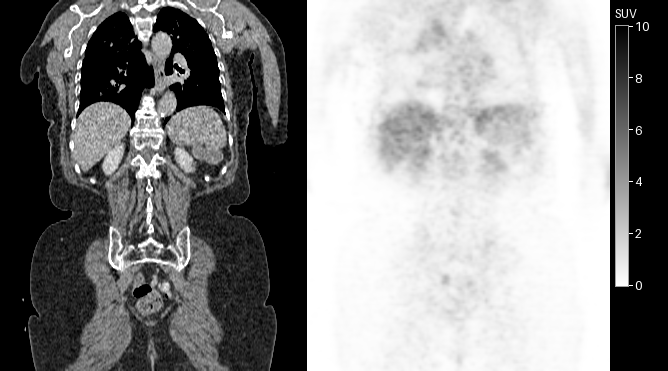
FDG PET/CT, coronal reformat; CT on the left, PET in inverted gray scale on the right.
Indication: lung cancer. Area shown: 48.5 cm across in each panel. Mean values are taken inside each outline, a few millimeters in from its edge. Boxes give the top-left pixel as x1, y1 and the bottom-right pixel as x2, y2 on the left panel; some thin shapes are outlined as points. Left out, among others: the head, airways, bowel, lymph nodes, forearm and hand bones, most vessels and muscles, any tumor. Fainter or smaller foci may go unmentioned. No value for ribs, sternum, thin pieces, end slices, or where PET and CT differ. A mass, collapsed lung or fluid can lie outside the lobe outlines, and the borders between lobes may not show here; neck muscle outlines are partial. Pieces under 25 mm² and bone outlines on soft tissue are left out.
The plane lies in the back part of the trunk.
The left kidney is at x1=173 y1=146 x2=194 y2=171, SUVmean about 2.8. Right kidney x1=102 y1=142 x2=123 y2=173: SUVmean about 3.3. Liver x1=74 y1=103 x2=130 y2=171: SUVmean about 3.5 outside the focus. The left lower lobe is at x1=169 y1=64 x2=224 y2=111 and x1=166 y1=60 x2=172 y2=74 and x1=164 y1=118 x2=168 y2=123, SUVmean about 0.8. Right lower lobe x1=77 y1=45 x2=153 y2=121: SUVmean about 0.9. The left upper lobe is at x1=154 y1=7 x2=217 y2=66, SUVmean about 0.7. The right upper lobe is at outline 114,13 123,13 130,22 131,27 130,25 112,27 103,39 104,53 88,53 85,55 86,47 97,26, SUVmean about 1.0. Spleen, x1=166 y1=107 x2=226 y2=147, SUVmean about 2.4 outside the focus. Aorta x1=152 y1=32 x2=172 y2=59 and x1=157 y1=92 x2=176 y2=115: SUVmean about 1.9. Pulmonary artery at x1=173 y1=54 x2=186 y2=66. Left deep back muscles, x1=154 y1=171 x2=186 y2=237 and x1=149 y1=0 x2=153 y2=1, SUVmean about 0.7. Right deep back muscles x1=110 y1=176 x2=145 y2=239 and x1=121 y1=0 x2=136 y2=5: SUVmean about 0.6. Left gluteus maximus, x1=171 y1=240 x2=220 y2=370, SUVmean about 0.5. Right gluteus maximus, x1=72 y1=240 x2=129 y2=370, SUVmean about 0.5. The left ilium is at x1=176 y1=227 x2=189 y2=269, SUVmean about 1.1. The right ilium is at x1=109 y1=227 x2=122 y2=269, SUVmean about 1.0. The sacrum is at x1=121 y1=238 x2=179 y2=271, SUVmean about 0.9. Left scapula: outline 187,0 188,0 190,4 191,4 192,2 192,3 193,4 195,4 196,6 199,6 200,4 203,4 204,6 205,6 206,4 208,4 209,6 210,4 213,4 213,5 215,6 216,5 216,0 220,0 220,1 218,2 217,4 217,6 215,7 215,10 218,15 222,15 222,18 223,19 223,27 225,30 229,30 229,31 231,32 231,36 230,36 229,38 223,38 223,22 221,20 221,19 219,18 218,16 217,16 216,14 214,14 214,13 212,12 211,10 209,10 208,8 207,8 206,10 201,10 200,8 199,8 198,10 195,10 195,9 193,8 193,7 191,5 189,5. Right scapula at outline 71,6 78,7 83,15 89,15 97,7 99,8 97,14 85,16 76,26 75,31 71,32 72,48 70,55 65,57 65,49 68,49 70,46 68,36 70,30 80,20 76,12 72,14. Vertebrae (parts of 12 levels), x1=138 y1=0 x2=145 y2=3 and x1=143 y1=0 x2=163 y2=10 and x1=122 y1=4 x2=127 y2=8 and x1=130 y1=6 x2=140 y2=12 and x1=135 y1=19 x2=151 y2=33 and x1=140 y1=34 x2=149 y2=40 and x1=136 y1=103 x2=155 y2=113 and x1=135 y1=116 x2=159 y2=130 and x1=134 y1=135 x2=161 y2=149 and x1=131 y1=154 x2=164 y2=177 and x1=136 y1=171 x2=139 y2=177 and x1=156 y1=171 x2=160 y2=175 and x1=146 y1=180 x2=151 y2=192 and x1=147 y1=197 x2=151 y2=211 and x1=146 y1=214 x2=150 y2=224 and x1=147 y1=225 x2=153 y2=233, SUVmean about 1.9. Right ribs at x1=130 y1=19 x2=133 y2=23 and x1=88 y1=26 x2=94 y2=36 and x1=80 y1=45 x2=85 y2=55 and x1=77 y1=60 x2=81 y2=68 and x1=75 y1=73 x2=79 y2=81 and x1=76 y1=86 x2=79 y2=96 and x1=75 y1=101 x2=78 y2=111 and x1=71 y1=120 x2=74 y2=128 and x1=69 y1=141 x2=72 y2=149 and x1=75 y1=165 x2=78 y2=171 and x1=91 y1=178 x2=93 y2=183. Left ribs at x1=168 y1=0 x2=186 y2=8 and x1=153 y1=17 x2=155 y2=21 and x1=197 y1=19 x2=204 y2=27 and x1=209 y1=36 x2=214 y2=42 and x1=215 y1=49 x2=219 y2=57 and x1=218 y1=62 x2=223 y2=70 and x1=219 y1=75 x2=224 y2=85 and x1=221 y1=90 x2=225 y2=100 and x1=225 y1=109 x2=229 y2=119 and x1=229 y1=135 x2=231 y2=145 and x1=222 y1=167 x2=225 y2=173 and x1=205 y1=176 x2=208 y2=179.
Increased uptake in or close to the right kidney lies at x1=115 y1=150 x2=119 y2=153; peak SUV 4.7 in this picture.
There is a focus of increased uptake at the edge of the spleen (peak SUV 5.0 in this picture), at x1=169 y1=111 x2=180 y2=121. A focus of increased uptake lies over the liver, at x1=111 y1=137 x2=113 y2=140; peak SUV 4.1 in this picture. Focal uptake in the chest, right of the midline, next to the spine and the right upper lobe, at x1=128 y1=26 x2=136 y2=35: peak SUV 3.6 in this picture.